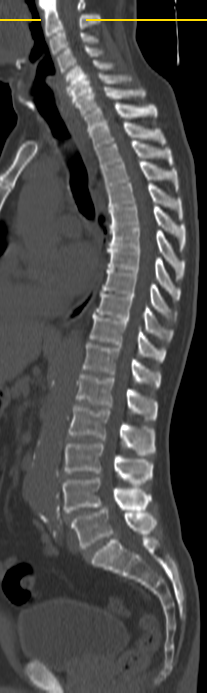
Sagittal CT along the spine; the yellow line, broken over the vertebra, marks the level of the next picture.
The line crosses the C2 vertebral body.
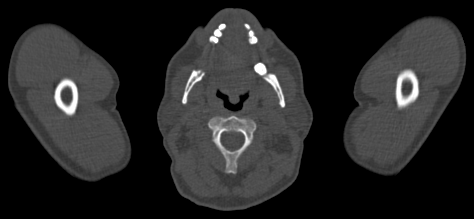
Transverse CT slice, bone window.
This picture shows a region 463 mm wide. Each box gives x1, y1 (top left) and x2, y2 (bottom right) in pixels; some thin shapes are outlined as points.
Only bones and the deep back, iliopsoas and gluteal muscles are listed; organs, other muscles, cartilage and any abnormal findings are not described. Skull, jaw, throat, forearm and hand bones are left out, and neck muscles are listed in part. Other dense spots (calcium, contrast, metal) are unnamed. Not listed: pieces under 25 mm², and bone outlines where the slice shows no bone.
C2 at x1=207 y1=116 x2=256 y2=174. Left humerus: x1=395 y1=68 x2=418 y2=109. Right humerus at x1=54 y1=77 x2=78 y2=116.